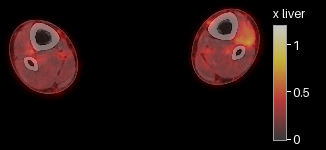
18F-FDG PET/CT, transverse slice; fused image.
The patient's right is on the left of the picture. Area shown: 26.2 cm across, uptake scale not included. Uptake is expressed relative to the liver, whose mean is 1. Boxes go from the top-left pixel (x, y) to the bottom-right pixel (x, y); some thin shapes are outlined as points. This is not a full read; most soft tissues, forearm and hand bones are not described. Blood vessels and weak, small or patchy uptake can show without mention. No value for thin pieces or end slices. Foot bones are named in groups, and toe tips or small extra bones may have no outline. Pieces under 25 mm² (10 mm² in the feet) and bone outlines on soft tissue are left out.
Lower legs.
Anatomy and uptake:
- Left fibula: (232, 45) to (245, 59)
- Right fibula: (24, 56) to (37, 70)
- Left tibia: (209, 13) to (238, 39); mean uptake 0.1 times the liver's
- Right tibia: (29, 22) to (59, 50); mean uptake 0.1 times the liver's